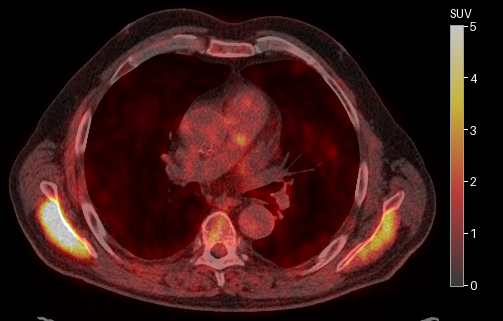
FDG PET/CT, axial slice; PET fused with CT.
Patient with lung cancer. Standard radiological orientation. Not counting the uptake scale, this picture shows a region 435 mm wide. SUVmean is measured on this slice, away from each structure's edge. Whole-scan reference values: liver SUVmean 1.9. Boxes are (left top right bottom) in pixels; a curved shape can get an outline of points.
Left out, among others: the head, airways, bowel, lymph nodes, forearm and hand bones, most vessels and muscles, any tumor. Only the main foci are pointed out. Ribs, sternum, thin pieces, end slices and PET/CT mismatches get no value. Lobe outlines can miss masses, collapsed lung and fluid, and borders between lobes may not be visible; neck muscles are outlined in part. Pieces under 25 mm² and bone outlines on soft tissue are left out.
Chest.
Anatomy and uptake:
Left lower lobe: (254 196 350 265); SUVmean 0.6, well below the liver
Right lower lobe: (95 183 208 259); SUVmean 0.6, well below the liver
Left upper lobe: (241 62 357 207); SUVmean 0.6, well below the liver
Right upper lobe: (84 56 228 201); SUVmean 0.5, well below the liver
Aorta: (181 108 226 145) and (238 203 274 239); SUVmean 1.3, below the liver
Pulmonary artery: outline 243,86 256,89 265,99 265,119 257,132 228,167 214,178 206,181 174,178 172,166 203,159 226,142 229,103 232,94 and (280 196 290 207); SUVmean 1.3, below the liver
Left deep back muscles: (226 268 266 290); SUVmean 1.1
Right deep back muscles: (169 266 213 290); SUVmean 1.1
Left scapula: outline 399,192 403,193 399,206 385,215 374,236 337,270 338,264 358,244 373,234 381,221 384,202
Right scapula: outline 43,181 56,186 58,205 63,218 77,235 88,242 96,256 92,255 64,224 56,204 41,190 40,184
Sternum: (206 39 253 57)
Vertebrae (parts of two levels): (190 211 244 269) and (215 271 223 284); SUVmean 2.0
Right ribs: outline 140,50 144,50 144,60 128,71 123,71 121,77 116,81 110,82 115,69 119,68 128,56 133,56 and (75 113 89 153) and outline 84,203 93,208 105,231 106,245 117,258 104,249 92,232 84,215
Left ribs: (295 49 314 63) and outline 317,65 347,97 356,113 359,127 352,124 343,103 324,79 323,72 315,67 and (355 165 367 207) and outline 340,237 345,237 345,241 330,261 313,272 303,273 316,265 318,256
Focal uptake in the chest, right of the midline, next to the right scapula, at (40 199 88 255): peak above SUV 5, the top of the scale. A focus of increased uptake lies in the chest, left of the midline, next to the left scapula, at (360 211 394 257); peak SUV 3.9 in this picture.